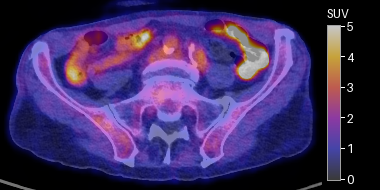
PET/CT with FDG, transverse slice; PET fused with CT.
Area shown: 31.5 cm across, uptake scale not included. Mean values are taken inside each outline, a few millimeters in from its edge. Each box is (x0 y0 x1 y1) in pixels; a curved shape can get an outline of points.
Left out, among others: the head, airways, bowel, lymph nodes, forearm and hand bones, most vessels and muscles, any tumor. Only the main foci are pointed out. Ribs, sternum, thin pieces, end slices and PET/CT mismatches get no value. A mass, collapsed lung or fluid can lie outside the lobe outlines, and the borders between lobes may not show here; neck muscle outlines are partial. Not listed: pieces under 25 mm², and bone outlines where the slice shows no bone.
Pelvis.
Outlined structures:
Left iliac artery: (188 45 206 68); SUVmean 2.9
Right common iliac artery: (163 36 176 53)
Left iliac vein: (172 52 182 58)
Right iliac vein: (147 51 161 62)
Left deep back muscles: (173 143 197 166); SUVmean 1.3
Right deep back muscles: (138 141 161 166); SUVmean 1.1
Left gluteus maximus: (226 137 257 157); SUVmean 1.3
Right gluteus maximus: (75 138 109 157); SUVmean 1.2
Left gluteus medius: outline 298,60 303,64 302,78 288,102 252,134 232,141 231,136 240,124 276,90; SUVmean 1.2
Right gluteus medius: outline 28,75 32,75 67,108 98,128 105,141 96,140 47,115 28,87; SUVmean 1.2
Left psoas: (205 65 233 87); SUVmean 1.0
Left iliacus: outline 270,66 271,72 267,81 255,94 245,99 237,99 233,95 257,82; SUVmean 1.0
Right psoas: (94 71 128 90); SUVmean 1.1
Right iliacus: (68 90 105 105)
Left ilium: outline 277,29 288,29 293,34 290,67 227,135 222,155 204,167 200,148 208,133 225,116 229,100 240,103 250,99 271,76; SUVmean 1.7
Right ilium: outline 38,42 47,45 50,67 58,85 83,106 107,106 117,124 128,133 136,149 132,166 114,157 110,140 90,119 41,82 31,57; SUVmean 1.9
Sacrum: (110 76 228 137) and (147 124 188 145); SUVmean 1.6
Vertebra: (147 60 190 70)
There is also increased uptake at (239 48 267 77) and (228 27 246 44) (brightest of these: peak above SUV 5, the top of the scale), outside the named organs.